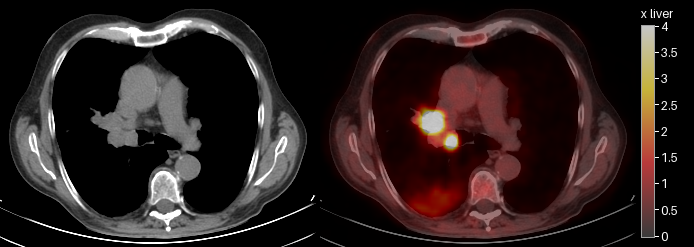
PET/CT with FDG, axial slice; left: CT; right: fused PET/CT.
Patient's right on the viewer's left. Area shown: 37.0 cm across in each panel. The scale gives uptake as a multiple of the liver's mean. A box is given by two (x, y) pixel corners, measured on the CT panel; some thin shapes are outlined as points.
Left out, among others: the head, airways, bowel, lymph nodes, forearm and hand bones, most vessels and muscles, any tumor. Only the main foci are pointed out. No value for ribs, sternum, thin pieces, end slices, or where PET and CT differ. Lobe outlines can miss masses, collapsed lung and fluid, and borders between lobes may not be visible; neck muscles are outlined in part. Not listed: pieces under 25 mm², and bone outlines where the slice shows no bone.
Thoracic level.
| Structure | Location | Uptake |
|---|---|---|
| left lower lobe | (184, 156)-(242, 210) | mean uptake 0.2 times the liver's |
| right lower lobe | (62, 145)-(166, 194) | mean uptake 0.3 times the liver's |
| left upper lobe | (154, 33)-(257, 181) | mean uptake 0.2 times the liver's |
| right upper lobe | (53, 40)-(144, 153) | mean uptake 0.2 times the liver's |
| aorta | (120, 67)-(158, 108) and (175, 155)-(201, 179) | mean uptake 0.7 times the liver's |
| pulmonary artery | (159, 80)-(200, 149) | mean uptake 0.7 times the liver's |
| left deep back muscles | (172, 216)-(198, 229) | mean uptake 0.5 times the liver's |
| right deep back muscles | (134, 219)-(162, 231) | mean uptake 0.7 times the liver's |
| left scapula | outline (282, 137) (286, 138) (284, 149) (277, 155) (272, 169) (259, 183) (255, 184) (255, 182) (272, 167) (276, 147) | - |
| right scapula | (29, 134)-(55, 178) | - |
| sternum | (131, 27)-(170, 46) | - |
| vertebra | (151, 171)-(178, 204) and (150, 211)-(180, 224) | mean uptake 0.9 times the liver's |
| right ribs | (52, 53)-(65, 77) and (49, 112)-(54, 137) and outline (60, 164) (62, 164) (67, 177) (85, 209) (76, 201) (67, 187) (61, 173) | - |
| left ribs | (247, 58)-(258, 78) and (258, 105)-(263, 127) and (248, 151)-(257, 183) | - |
A focus of increased uptake lies in the right lung field, at (94, 106)-(139, 151); peak above 4 times the liver's mean, the top of the scale. Focal uptake in the right lung field, at (92, 189)-(132, 215): peak uptake 1.7 times the liver's mean.